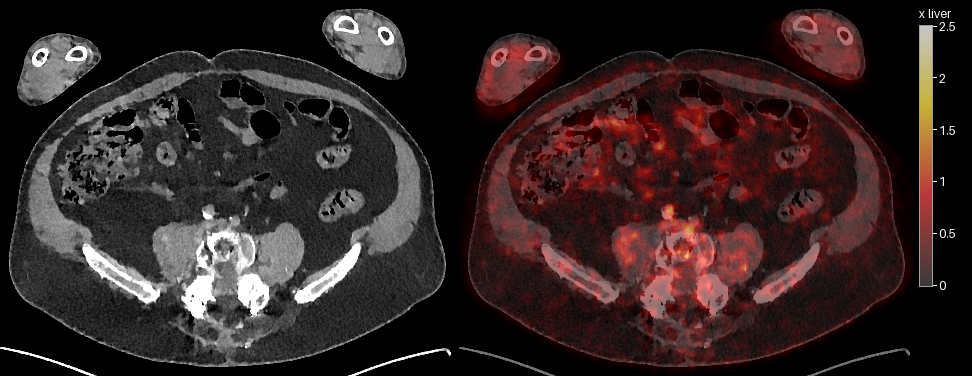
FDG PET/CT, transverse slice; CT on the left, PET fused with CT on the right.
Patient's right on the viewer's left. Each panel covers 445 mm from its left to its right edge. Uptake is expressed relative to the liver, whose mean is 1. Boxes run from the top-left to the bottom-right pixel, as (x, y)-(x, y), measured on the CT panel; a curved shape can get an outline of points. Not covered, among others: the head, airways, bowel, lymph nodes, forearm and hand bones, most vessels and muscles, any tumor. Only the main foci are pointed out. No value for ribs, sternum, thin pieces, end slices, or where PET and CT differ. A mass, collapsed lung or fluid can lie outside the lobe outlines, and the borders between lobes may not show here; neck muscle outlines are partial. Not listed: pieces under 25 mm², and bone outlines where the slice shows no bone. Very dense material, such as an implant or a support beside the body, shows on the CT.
Level of the iliac crests.
| Structure | Location | Uptake |
|---|---|---|
| left common iliac artery | (228, 215)-(240, 225) | - |
| right common iliac artery | (202, 205)-(215, 219) | - |
| left common iliac vein | (215, 218)-(229, 228) | - |
| right common iliac vein | (201, 220)-(212, 231) | - |
| left deep back muscles | (230, 311)-(294, 339) | mean uptake 0.2 times the liver's |
| right deep back muscles | (176, 317)-(215, 339) | mean uptake 0.2 times the liver's |
| right gluteus medius | (105, 282)-(126, 293) | - |
| left psoas | (259, 225)-(301, 277) | mean uptake 0.5 times the liver's |
| right psoas | (153, 225)-(195, 271) | mean uptake 0.6 times the liver's |
| left ilium | outline (355, 242) (360, 242) (356, 264) (339, 281) (311, 301) (301, 304) (292, 301) (295, 293) (316, 282) (341, 262) | mean uptake 0.4 times the liver's |
| right ilium | outline (83, 242) (89, 243) (117, 270) (137, 282) (152, 286) (158, 299) (148, 304) (91, 269) (82, 253) | mean uptake 0.4 times the liver's |
| vertebrae (parts of two levels) | (208, 233)-(233, 250) and (212, 237)-(256, 272) and (197, 250)-(204, 262) and (200, 260)-(204, 267) and (240, 274)-(268, 298) and (191, 276)-(211, 287) and (199, 279)-(211, 298) and (239, 282)-(259, 301) | mean uptake 0.5 times the liver's |